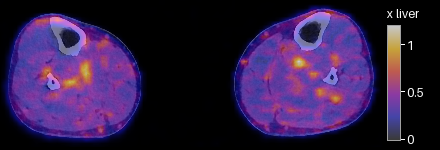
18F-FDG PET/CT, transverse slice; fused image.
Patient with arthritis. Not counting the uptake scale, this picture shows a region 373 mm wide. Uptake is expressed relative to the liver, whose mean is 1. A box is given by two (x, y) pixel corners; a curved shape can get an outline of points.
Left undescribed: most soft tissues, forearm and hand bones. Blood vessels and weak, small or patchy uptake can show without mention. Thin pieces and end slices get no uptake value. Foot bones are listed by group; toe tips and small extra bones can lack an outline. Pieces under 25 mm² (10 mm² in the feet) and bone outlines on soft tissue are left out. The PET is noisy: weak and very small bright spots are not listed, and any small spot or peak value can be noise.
Lower legs.
Structures:
- Left fibula: (324, 67)-(337, 84)
- Right fibula: (47, 73)-(59, 89)
- Left tibia: (295, 12)-(331, 51); mean uptake 0.1 times the liver's
- Right tibia: (51, 16)-(85, 55); mean uptake 0.1 times the liver's